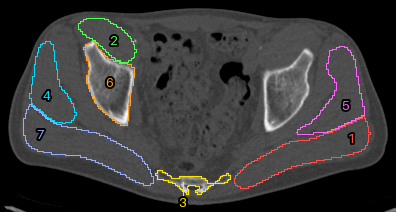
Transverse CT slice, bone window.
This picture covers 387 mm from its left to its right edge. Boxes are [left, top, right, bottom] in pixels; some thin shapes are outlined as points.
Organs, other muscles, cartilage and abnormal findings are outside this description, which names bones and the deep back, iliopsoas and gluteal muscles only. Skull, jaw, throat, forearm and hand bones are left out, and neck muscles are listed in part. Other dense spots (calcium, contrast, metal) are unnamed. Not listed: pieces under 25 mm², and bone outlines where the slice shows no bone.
Pelvis.
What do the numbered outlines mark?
1: left gluteus maximus
2: right iliopsoas
3: sacrum
4: right gluteus medius
5: left gluteus medius
6: right ilium and acetabulum
7: right gluteus maximus
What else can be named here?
Left ilium and acetabulum: [262, 47, 313, 131]
Left gluteus minimus: outline 325,47 328,49 325,63 327,92 316,111 304,122 294,125 308,102 316,80 320,50
Right gluteus minimus: outline 65,38 73,44 77,72 96,112 80,105 63,82 58,50
Left iliopsoas: [260, 24, 315, 65]